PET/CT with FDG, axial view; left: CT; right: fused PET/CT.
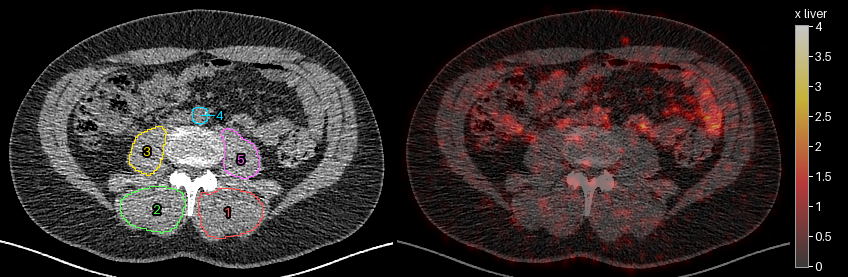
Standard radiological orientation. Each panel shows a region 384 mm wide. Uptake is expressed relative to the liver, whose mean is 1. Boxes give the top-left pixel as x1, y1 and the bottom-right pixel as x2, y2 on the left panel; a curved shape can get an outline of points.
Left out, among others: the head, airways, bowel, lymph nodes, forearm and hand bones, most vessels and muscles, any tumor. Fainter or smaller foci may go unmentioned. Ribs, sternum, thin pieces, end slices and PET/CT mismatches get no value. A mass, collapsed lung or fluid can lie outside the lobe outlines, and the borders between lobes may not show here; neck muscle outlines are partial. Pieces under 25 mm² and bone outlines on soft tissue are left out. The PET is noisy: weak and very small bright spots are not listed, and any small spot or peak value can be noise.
Abdomen.
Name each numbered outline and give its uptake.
1: left paraspinal muscles, about 0.2 x liver
2: right paraspinal muscles, about 0.2 x liver
3: right psoas muscle, about 0.2 x liver
4: aorta, about 0.8 x liver
5: left psoas muscle, about 0.1 x liver
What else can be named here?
IVC: x1=175 y1=114 x2=187 y2=121
Vertebrae (parts of two levels): x1=175 y1=128 x2=188 y2=134 and x1=178 y1=157 x2=206 y2=162 and x1=171 y1=171 x2=176 y2=184 and x1=207 y1=171 x2=216 y2=190 and outline 178,174 188,177 191,182 206,176 210,182 210,188 197,188 191,215 187,215 186,188 183,185 177,187 175,184; about 0.3 x liver